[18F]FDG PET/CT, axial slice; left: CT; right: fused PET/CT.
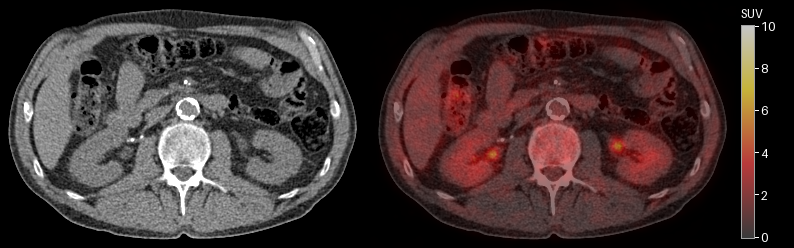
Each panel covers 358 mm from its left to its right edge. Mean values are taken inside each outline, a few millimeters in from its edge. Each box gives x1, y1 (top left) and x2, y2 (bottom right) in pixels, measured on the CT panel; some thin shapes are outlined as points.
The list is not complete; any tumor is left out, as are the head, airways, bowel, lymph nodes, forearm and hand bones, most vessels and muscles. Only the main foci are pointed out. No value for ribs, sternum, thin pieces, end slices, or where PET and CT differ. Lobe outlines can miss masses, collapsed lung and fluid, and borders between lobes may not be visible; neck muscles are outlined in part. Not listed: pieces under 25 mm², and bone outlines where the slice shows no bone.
Abdominal level.
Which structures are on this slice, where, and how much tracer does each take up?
Structures:
Left kidney: x1=246 y1=130 x2=300 y2=183; SUVmean 2.3
Right kidney: x1=69 y1=129 x2=123 y2=186; SUVmean 2.5
Liver: x1=34 y1=60 x2=74 y2=168; SUVmean 1.7
Pancreas: x1=140 y1=89 x2=168 y2=106
Aorta: x1=175 y1=98 x2=199 y2=117; SUVmean 1.6
Inferior vena cava: x1=146 y1=106 x2=168 y2=123; SUVmean 1.1
Left deep back muscles: x1=189 y1=190 x2=267 y2=228; SUVmean 0.8
Right deep back muscles: x1=97 y1=187 x2=177 y2=228; SUVmean 0.6
Left psoas: x1=209 y1=132 x2=230 y2=177; SUVmean 0.8
Right psoas: x1=135 y1=138 x2=154 y2=176; SUVmean 1.0
Vertebra: x1=158 y1=124 x2=214 y2=214; SUVmean 2.5
Right ribs: x1=24 y1=103 x2=29 y2=120 and x1=34 y1=158 x2=42 y2=176 and x1=67 y1=192 x2=82 y2=197
Left ribs: x1=331 y1=101 x2=339 y2=115 and x1=321 y1=158 x2=330 y2=174 and x1=280 y1=189 x2=297 y2=197
On PET there is increased uptake at x1=243 y1=141 x2=252 y2=150, in or next to the left kidney (peak SUV 6.0 in this picture). On PET there is increased uptake at x1=118 y1=150 x2=126 y2=158, in or next to the right kidney (peak SUV 5.4 in this picture).